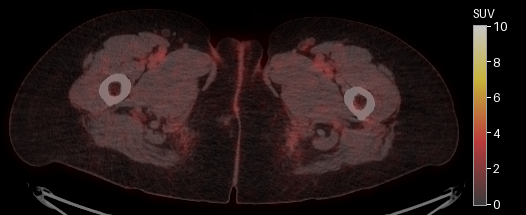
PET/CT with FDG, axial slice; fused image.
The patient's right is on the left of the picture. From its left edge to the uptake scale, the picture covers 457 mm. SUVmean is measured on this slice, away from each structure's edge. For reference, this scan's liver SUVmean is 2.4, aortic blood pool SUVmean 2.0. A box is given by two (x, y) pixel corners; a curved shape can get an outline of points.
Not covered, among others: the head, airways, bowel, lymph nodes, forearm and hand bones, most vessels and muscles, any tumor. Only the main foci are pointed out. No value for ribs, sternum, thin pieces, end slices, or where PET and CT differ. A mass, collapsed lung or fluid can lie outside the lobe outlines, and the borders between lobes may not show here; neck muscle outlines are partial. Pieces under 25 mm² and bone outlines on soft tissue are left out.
Upper thighs.
Left gluteus maximus, (313, 129)-(387, 170), SUVmean 0.7. The right gluteus maximus is at (90, 116)-(173, 164), SUVmean 0.7. Left femur, (344, 86)-(374, 119), SUVmean 0.8. Right femur, (99, 73)-(130, 105), SUVmean 0.8.